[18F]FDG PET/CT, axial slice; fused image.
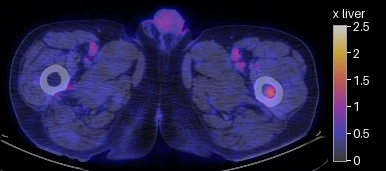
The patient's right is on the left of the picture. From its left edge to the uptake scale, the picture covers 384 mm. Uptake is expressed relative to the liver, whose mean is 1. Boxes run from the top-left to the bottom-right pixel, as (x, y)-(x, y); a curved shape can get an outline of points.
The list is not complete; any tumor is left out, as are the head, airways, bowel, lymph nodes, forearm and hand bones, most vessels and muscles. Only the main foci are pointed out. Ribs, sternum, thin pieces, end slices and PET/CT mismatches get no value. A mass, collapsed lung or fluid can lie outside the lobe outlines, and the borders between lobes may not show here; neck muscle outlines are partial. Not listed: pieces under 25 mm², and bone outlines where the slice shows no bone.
Level of the upper thighs, below the pelvic bones.
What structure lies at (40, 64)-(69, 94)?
Right femur, about 0.3 x liver.
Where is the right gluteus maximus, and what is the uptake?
At (45, 108)-(103, 147); about 0.3 x liver.
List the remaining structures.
Left gluteus maximus: (215, 113)-(277, 147); about 0.3 x liver
Left femur: (254, 76)-(282, 107); about 0.7 x liver